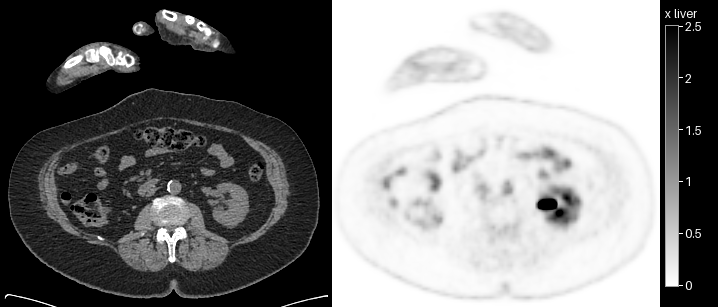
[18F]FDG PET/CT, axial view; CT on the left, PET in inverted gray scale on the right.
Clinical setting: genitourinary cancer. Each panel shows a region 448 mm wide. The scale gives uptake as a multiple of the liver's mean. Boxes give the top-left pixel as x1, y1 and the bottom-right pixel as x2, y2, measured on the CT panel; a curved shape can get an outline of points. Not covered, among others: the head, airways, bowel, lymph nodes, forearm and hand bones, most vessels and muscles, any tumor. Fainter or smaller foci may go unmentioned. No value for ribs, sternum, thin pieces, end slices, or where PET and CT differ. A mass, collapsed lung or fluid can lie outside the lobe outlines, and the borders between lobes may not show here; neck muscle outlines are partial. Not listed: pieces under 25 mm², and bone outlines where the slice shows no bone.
Abdomen.
| Structure | Location | Uptake |
|---|---|---|
| left kidney | x1=212 y1=183 x2=248 y2=226 | about 1.5 x liver |
| aorta | x1=167 y1=181 x2=180 y2=194 | about 0.8 x liver |
| IVC | x1=147 y1=189 x2=154 y2=195 | - |
| left paraspinal muscles | x1=178 y1=236 x2=224 y2=269 | about 0.2 x liver |
| right paraspinal muscles | x1=120 y1=239 x2=166 y2=269 | about 0.2 x liver |
| left psoas muscle | x1=189 y1=204 x2=203 y2=227 | about 0.2 x liver |
| right psoas muscle | x1=137 y1=205 x2=150 y2=230 | about 0.1 x liver |
| vertebrae (parts of two levels) | x1=155 y1=198 x2=182 y2=208 and x1=176 y1=227 x2=186 y2=237 and x1=156 y1=228 x2=165 y2=239 and x1=160 y1=232 x2=182 y2=261 | about 0.3 x liver |
Increased uptake in or close to the left kidney lies at x1=206 y1=198 x2=224 y2=209, x1=223 y1=209 x2=232 y2=217 and x1=232 y1=195 x2=238 y2=202; brightest of these: peak above the display maximum of 2.5 x liver.